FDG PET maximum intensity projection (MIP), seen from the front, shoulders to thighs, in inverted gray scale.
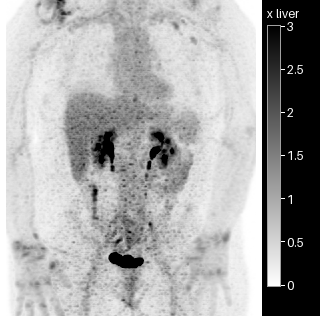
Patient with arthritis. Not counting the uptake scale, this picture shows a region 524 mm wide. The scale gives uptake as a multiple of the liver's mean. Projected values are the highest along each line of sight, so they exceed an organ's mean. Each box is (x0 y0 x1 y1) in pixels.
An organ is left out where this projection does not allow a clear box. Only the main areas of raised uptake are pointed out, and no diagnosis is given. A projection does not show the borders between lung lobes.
[{"structure": "liver", "location": "(63 89 163 194)", "uptake": "projected value about 1.5 x the liver's mean"}, {"structure": "spleen", "location": "(152 108 200 156)", "uptake": "projected value about 1.1 x the liver's mean"}, {"structure": "left kidney", "location": "(146 125 181 182)", "uptake": "peak above 3 times the liver's mean, the top of the scale"}, {"structure": "right kidney", "location": "(80 132 119 185)", "uptake": "peak above 3 times the liver's mean, the top of the scale"}, {"structure": "urinary bladder", "location": "(107 249 145 274)", "uptake": "peak above 3 times the liver's mean, the top of the scale"}]
A focus of increased uptake lies in or next to an arm or hand, at (50 0 71 15); peak uptake 2.9 times the liver's mean. A focus of increased uptake lies at the level of the lower neck or upper chest, 14 cm right of the midline, at (56 15 65 23); peak uptake 1.9 times the liver's mean.
Further areas of uptake project over the abdomen or pelvis at (91 185 98 201) and (114 237 122 246); highest among them: peak above 3 times the liver's mean, the top of the scale.